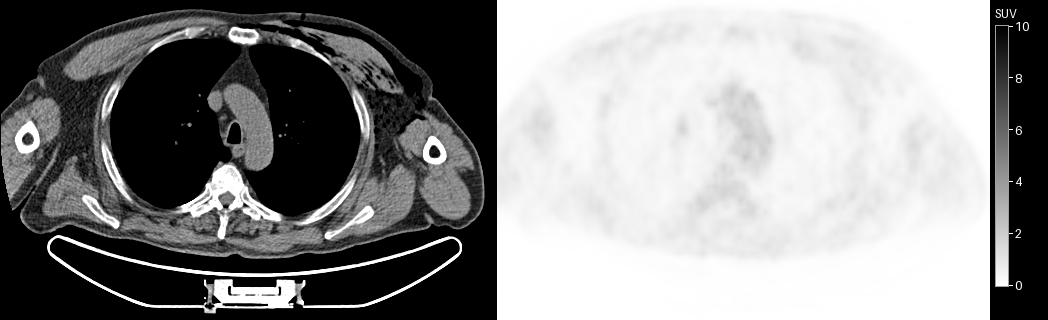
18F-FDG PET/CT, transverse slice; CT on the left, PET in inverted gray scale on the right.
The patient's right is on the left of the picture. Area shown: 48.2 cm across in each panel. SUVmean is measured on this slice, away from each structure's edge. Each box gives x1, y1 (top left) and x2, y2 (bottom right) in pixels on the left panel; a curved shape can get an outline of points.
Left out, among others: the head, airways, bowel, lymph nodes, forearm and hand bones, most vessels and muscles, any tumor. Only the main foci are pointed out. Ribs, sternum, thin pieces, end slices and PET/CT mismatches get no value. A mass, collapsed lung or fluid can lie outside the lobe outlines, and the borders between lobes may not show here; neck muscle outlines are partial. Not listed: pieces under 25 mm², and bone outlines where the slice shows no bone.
Chest.
[{"structure": "lower lobe of the left lung", "location": "x1=246 y1=162 x2=345 y2=214", "uptake": "mean SUV 0.4"}, {"structure": "lower lobe of the right lung", "location": "x1=146 y1=198 x2=176 y2=206"}, {"structure": "upper lobe of the left lung", "location": "x1=251 y1=45 x2=359 y2=174", "uptake": "mean SUV 0.3"}, {"structure": "upper lobe of the right lung", "location": "x1=111 y1=39 x2=237 y2=203", "uptake": "mean SUV 0.4"}, {"structure": "aorta", "location": "x1=224 y1=84 x2=273 y2=169", "uptake": "mean SUV 1.6"}, {"structure": "left paraspinal muscles", "location": "x1=229 y1=215 x2=267 y2=235", "uptake": "mean SUV 0.8"}, {"structure": "right paraspinal muscles", "location": "x1=181 y1=213 x2=217 y2=234", "uptake": "mean SUV 0.8"}, {"structure": "left humerus", "location": "x1=423 y1=136 x2=445 y2=164", "uptake": "mean SUV 0.5"}, {"structure": "right humerus", "location": "x1=15 y1=121 x2=39 y2=153", "uptake": "mean SUV 0.7"}, {"structure": "left scapula", "location": "outline 366,206 370,206 373,211 367,219 349,225 329,238 325,236 327,232 343,227"}, {"structure": "right scapula", "location": "outline 84,195 92,197 107,215 118,221 118,225 115,227 97,216 83,200"}, {"structure": "sternum", "location": "x1=229 y1=27 x2=258 y2=43"}, {"structure": "vertebrae (parts of two levels)", "location": "x1=212 y1=166 x2=243 y2=192 and x1=192 y1=190 x2=222 y2=215 and x1=229 y1=193 x2=242 y2=208 and x1=244 y1=209 x2=259 y2=218 and x1=218 y1=213 x2=228 y2=237"}, {"structure": "right ribs", "location": "x1=149 y1=32 x2=182 y2=52 and x1=101 y1=86 x2=117 y2=118 and outline 103,146 110,152 111,160 122,181 123,188 131,200 117,188 112,180 104,161 and x1=177 y1=184 x2=211 y2=212"}, {"structure": "left ribs", "location": "x1=292 y1=39 x2=330 y2=65 and x1=354 y1=92 x2=368 y2=138 and outline 351,181 353,183 350,191 336,208 313,222 298,225 297,221 302,221 325,206 and outline 245,188 253,200 272,212 279,213 280,220 266,218 246,204 242,197"}]